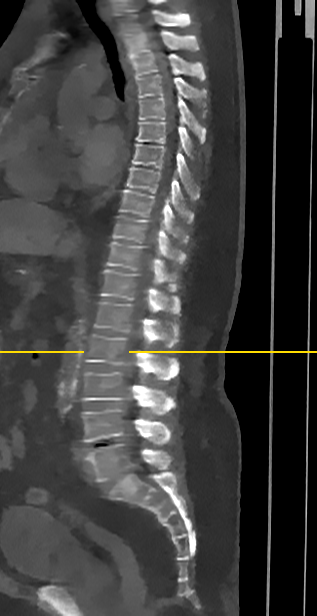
Sagittal CT along the spine; the yellow line, broken over the vertebra, marks the level of the next picture.
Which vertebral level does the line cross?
The slice is at L2.
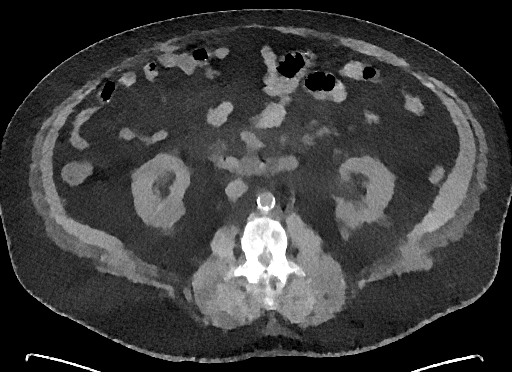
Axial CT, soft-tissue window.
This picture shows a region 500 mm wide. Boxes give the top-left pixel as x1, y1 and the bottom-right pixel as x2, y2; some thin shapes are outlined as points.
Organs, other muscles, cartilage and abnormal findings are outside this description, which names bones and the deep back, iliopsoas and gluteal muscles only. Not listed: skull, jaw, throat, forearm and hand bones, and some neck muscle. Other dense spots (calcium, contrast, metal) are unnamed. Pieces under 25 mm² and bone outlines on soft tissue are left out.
L2 vertebra at x1=230 y1=218 x2=301 y2=277. Left deep back muscles at x1=277 y1=271 x2=342 y2=321. Right deep back muscles: x1=197 y1=280 x2=263 y2=324. Left psoas at x1=286 y1=216 x2=319 y2=261. Right psoas: x1=214 y1=228 x2=236 y2=264.